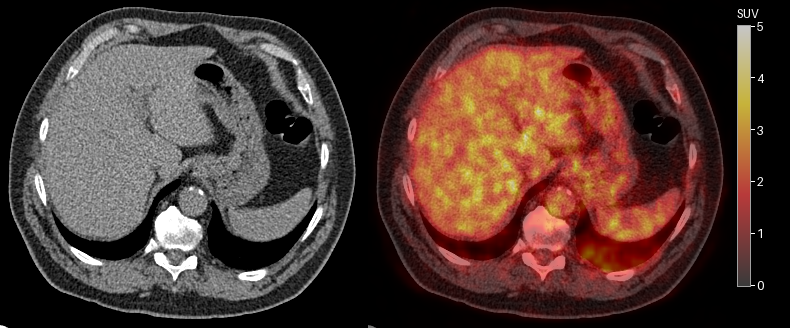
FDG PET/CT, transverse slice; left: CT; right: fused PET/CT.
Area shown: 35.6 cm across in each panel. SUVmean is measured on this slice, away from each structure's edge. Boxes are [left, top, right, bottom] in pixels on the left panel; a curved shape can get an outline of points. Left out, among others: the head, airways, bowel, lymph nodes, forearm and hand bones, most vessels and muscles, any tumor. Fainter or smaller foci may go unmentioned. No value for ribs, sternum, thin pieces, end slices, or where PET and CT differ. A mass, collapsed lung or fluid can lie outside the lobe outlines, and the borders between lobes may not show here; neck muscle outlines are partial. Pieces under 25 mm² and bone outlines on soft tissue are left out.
Level of the lung bases and upper abdomen.
The liver is at [45, 44, 215, 238], SUVmean 2.6. Left lower lobe, outline 213,204 228,232 253,243 269,243 283,238 307,217 314,204 315,209 306,228 278,260 261,268 239,269 223,263 211,252 208,227 213,218, SUVmean 1.7. Right lower lobe, outline 174,181 179,181 178,185 163,195 153,209 146,242 127,257 105,259 88,254 71,245 57,225 59,221 73,235 88,241 118,241 139,228 160,190, SUVmean 0.8. Spleen, [228, 189, 310, 240], SUVmean 2.2. Stomach, [194, 61, 269, 208], SUVmean 1.9. Aorta, [179, 187, 207, 215], SUVmean 2.3. Inferior vena cava at [157, 164, 164, 172]. Left deep back muscles [180, 272, 242, 297]: SUVmean 0.8. Right deep back muscles, [100, 263, 169, 289], SUVmean 0.7. Vertebrae (parts of two levels) at [158, 212, 196, 234] and [168, 246, 192, 251] and [156, 253, 164, 259] and outline 154,256 167,261 171,266 181,266 183,263 189,263 193,260 196,261 196,266 195,268 182,269 174,279 173,275 164,266 156,263 and [187, 256, 195, 260]. The right ribs are at [66, 67, 76, 78] and [40, 119, 47, 140] and [36, 176, 45, 205] and [146, 240, 155, 251] and [71, 247, 101, 265]. The left ribs are at [299, 84, 312, 103] and [322, 144, 327, 168] and [302, 209, 321, 240] and [239, 270, 264, 280].